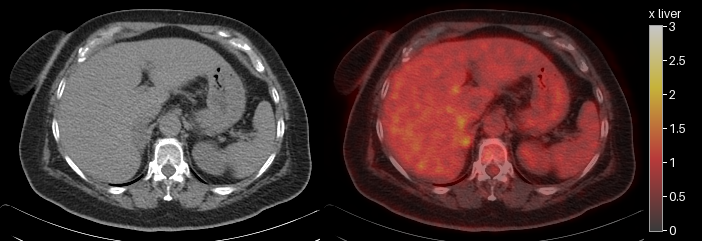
18F-FDG PET/CT, axial slice; left: CT; right: fused PET/CT.
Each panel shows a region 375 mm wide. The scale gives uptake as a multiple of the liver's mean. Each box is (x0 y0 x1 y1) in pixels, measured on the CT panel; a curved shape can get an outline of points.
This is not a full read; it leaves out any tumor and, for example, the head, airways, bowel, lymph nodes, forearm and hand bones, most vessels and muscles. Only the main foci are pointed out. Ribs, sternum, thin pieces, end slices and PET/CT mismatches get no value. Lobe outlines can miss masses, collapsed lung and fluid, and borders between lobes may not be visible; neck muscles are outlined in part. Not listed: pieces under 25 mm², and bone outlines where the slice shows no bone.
Abdomen.
Outlined structures:
Left kidney: (192 143 223 174); mean uptake 0.9 times the liver's
Liver: (59 38 224 183); here 1.0 times the whole liver's mean
Spleen: (218 101 274 178); mean uptake 0.8 times the liver's
Stomach: (193 61 245 135); mean uptake 0.9 times the liver's
Aorta: (159 115 181 137); mean uptake 0.8 times the liver's
Inferior vena cava: (141 108 159 122)
Portal and splenic vein: (137 85 146 91)
Left deep back muscles: (173 184 214 207); mean uptake 0.3 times the liver's
Right deep back muscles: (119 184 163 206); mean uptake 0.3 times the liver's
Vertebrae (parts of two levels): (154 139 184 182) and (164 188 170 200); mean uptake 1.0 times the liver's
Right ribs: (57 79 64 98) and (52 120 58 139) and (65 156 85 179) and (145 166 153 178) and (109 188 124 193)
Left ribs: (273 89 278 102) and (278 120 283 136) and (257 154 274 176) and (184 167 189 175) and (213 188 233 193)